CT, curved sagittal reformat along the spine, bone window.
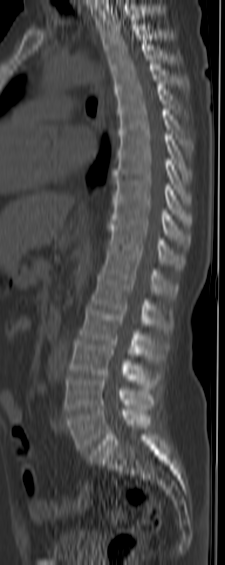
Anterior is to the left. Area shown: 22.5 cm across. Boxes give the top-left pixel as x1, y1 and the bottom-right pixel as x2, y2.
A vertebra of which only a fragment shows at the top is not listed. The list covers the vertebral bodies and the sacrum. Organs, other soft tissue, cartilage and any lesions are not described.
The C7 vertebra is at x1=90 y1=0 x2=99 y2=9 (cut by the top edge). The T1 vertebra is at x1=96 y1=8 x2=115 y2=24. T2 at x1=101 y1=25 x2=121 y2=45. T3: x1=107 y1=45 x2=129 y2=66. The T4 vertebra is at x1=112 y1=65 x2=136 y2=89. The T5 vertebra is at x1=117 y1=89 x2=142 y2=109. T6 at x1=120 y1=110 x2=148 y2=129. The T7 vertebra is at x1=120 y1=130 x2=149 y2=154. T8 at x1=118 y1=155 x2=150 y2=174. The T9 vertebra is at x1=117 y1=180 x2=149 y2=199. T10 at x1=112 y1=200 x2=149 y2=224. T11: x1=110 y1=225 x2=145 y2=254. T12: x1=103 y1=255 x2=137 y2=279. L1: x1=94 y1=280 x2=130 y2=309. The L2 vertebra is at x1=83 y1=310 x2=121 y2=339. L3: x1=70 y1=345 x2=111 y2=374. The L4 vertebra is at x1=64 y1=380 x2=103 y2=409. L5 at x1=69 y1=410 x2=108 y2=445. Sacrum and coccyx: x1=89 y1=435 x2=191 y2=554.